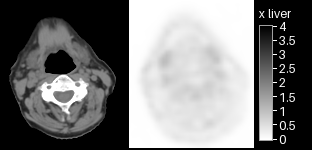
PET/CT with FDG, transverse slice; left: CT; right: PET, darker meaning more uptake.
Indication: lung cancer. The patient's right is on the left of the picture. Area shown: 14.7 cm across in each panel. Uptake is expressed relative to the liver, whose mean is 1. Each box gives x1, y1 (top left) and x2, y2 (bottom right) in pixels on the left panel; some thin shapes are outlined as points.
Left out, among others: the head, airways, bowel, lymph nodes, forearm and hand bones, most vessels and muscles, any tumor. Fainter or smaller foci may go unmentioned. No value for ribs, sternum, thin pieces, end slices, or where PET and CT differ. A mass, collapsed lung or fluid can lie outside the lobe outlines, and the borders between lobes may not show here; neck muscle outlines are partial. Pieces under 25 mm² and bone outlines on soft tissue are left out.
Level of the middle cervical spine.
Outlined structures:
- Cervical vertebra: x1=40 y1=75 x2=87 y2=115; mean uptake 0.5 times the liver's